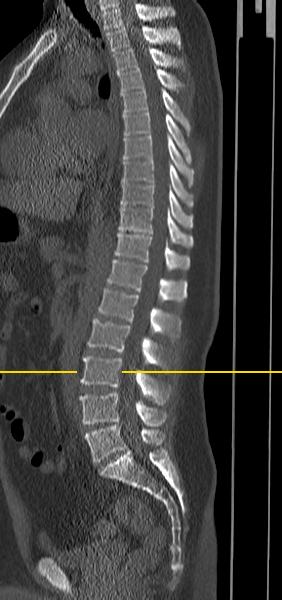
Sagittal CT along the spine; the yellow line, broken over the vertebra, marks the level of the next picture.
Level: L3.
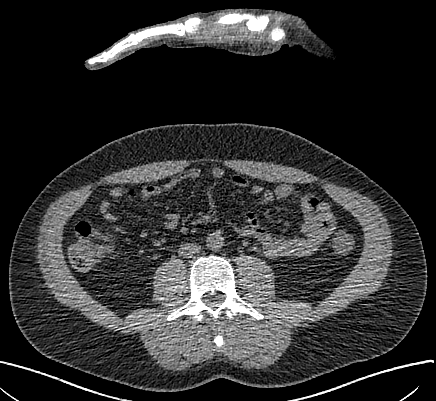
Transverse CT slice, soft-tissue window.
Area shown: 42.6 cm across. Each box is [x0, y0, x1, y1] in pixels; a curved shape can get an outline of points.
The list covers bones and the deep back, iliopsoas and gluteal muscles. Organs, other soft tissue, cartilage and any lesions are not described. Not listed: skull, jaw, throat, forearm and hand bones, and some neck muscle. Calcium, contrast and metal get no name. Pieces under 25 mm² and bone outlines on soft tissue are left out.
Part of L2 at [214, 336, 221, 344]. L3 vertebra: outline 208,256 227,261 232,268 233,291 263,317 256,318 249,312 233,311 224,306 216,317 202,309 196,314 181,314 168,320 171,313 191,298 190,276 194,262. The left deep back muscles are at [225, 316, 287, 364]. Right deep back muscles: [145, 319, 212, 366]. Left psoas: [236, 256, 273, 301]. The right psoas is at [154, 258, 186, 304].